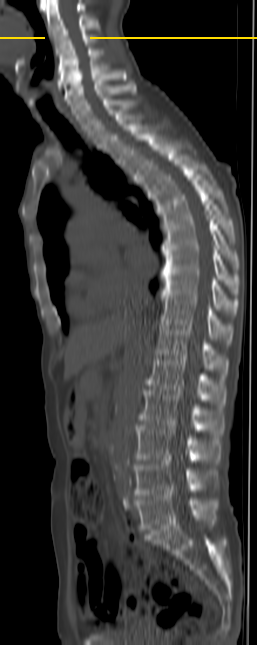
Sagittal CT along the spine; the yellow line, broken over the vertebra, marks the level of the next picture.
The line crosses the C3 vertebral body.
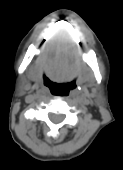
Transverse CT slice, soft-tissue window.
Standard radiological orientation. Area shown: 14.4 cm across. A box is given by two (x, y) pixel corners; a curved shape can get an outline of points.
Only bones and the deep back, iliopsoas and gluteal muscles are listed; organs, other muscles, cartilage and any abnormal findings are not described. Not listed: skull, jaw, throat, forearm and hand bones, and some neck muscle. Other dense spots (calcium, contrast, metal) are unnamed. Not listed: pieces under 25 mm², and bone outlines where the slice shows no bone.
| Structure | Location |
|---|---|
| C3 | (25, 99)-(79, 136) |